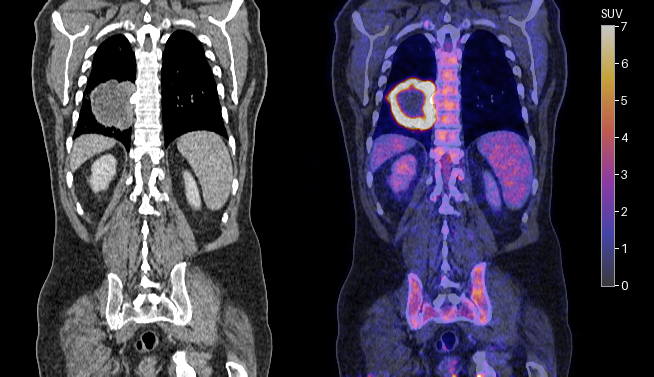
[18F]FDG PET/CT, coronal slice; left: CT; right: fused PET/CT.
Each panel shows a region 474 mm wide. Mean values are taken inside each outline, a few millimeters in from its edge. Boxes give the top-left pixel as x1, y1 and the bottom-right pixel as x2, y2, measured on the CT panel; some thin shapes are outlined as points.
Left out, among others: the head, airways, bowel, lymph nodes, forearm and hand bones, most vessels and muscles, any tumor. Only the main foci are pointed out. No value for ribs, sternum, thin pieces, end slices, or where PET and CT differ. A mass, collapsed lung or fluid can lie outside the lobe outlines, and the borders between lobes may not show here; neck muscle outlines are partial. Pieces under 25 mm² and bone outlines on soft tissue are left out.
The plane lies in the back part of the trunk.
On this slice:
- Left kidney: x1=182 y1=171 x2=200 y2=209
- Right kidney: x1=87 y1=154 x2=116 y2=192; SUVmean 2.8
- Liver: x1=70 y1=133 x2=115 y2=170; SUVmean 2.1
- Left lower lobe: x1=162 y1=32 x2=225 y2=145; SUVmean 0.6
- Right lower lobe: x1=115 y1=128 x2=130 y2=149 and x1=85 y1=73 x2=100 y2=91 and x1=74 y1=122 x2=94 y2=136 and x1=123 y1=66 x2=134 y2=82 and x1=95 y1=124 x2=106 y2=132 and x1=109 y1=129 x2=111 y2=134 and x1=84 y1=118 x2=86 y2=123 and x1=86 y1=103 x2=88 y2=108 and x1=84 y1=111 x2=87 y2=115 and x1=82 y1=105 x2=84 y2=108 and x1=88 y1=114 x2=89 y2=119
- Left upper lobe: outline 178,30 184,30 185,32 192,34 194,38 199,41 204,57 191,46 188,39 182,33 179,33
- Right upper lobe: x1=92 y1=34 x2=134 y2=80; SUVmean 0.6
- Spleen: x1=177 y1=131 x2=231 y2=209; SUVmean 2.4
- Left deep back muscles: x1=150 y1=204 x2=183 y2=277 and x1=151 y1=2 x2=170 y2=25; SUVmean 0.9
- Right deep back muscles: x1=104 y1=201 x2=140 y2=286 and x1=120 y1=6 x2=143 y2=27; SUVmean 0.9
- Left gluteus maximus: x1=229 y1=306 x2=252 y2=357; SUVmean 0.5
- Right gluteus maximus: x1=61 y1=294 x2=108 y2=376; SUVmean 0.6
- Left gluteus medius: x1=185 y1=266 x2=238 y2=357; SUVmean 0.6
- Right gluteus medius: x1=96 y1=281 x2=105 y2=303
- Left hip bone: x1=171 y1=263 x2=191 y2=323 and x1=173 y1=351 x2=195 y2=376; SUVmean 2.9
- Right hip bone: x1=105 y1=272 x2=121 y2=327; SUVmean 2.9
- Sacrum: x1=118 y1=293 x2=177 y2=327; SUVmean 2.5
- Left femur: x1=226 y1=362 x2=246 y2=376; SUVmean 0.6
- Left scapula: outline 233,0 242,1 232,18 224,24 224,29 229,39 232,53 236,102 234,102 231,95 233,77 230,68 231,56 228,41 219,26 209,20 209,17 212,17 215,21 222,21 227,16; SUVmean 1.0
- Right scapula: outline 54,11 58,13 64,29 70,36 78,34 85,29 85,26 87,28 84,35 76,37 72,41 67,60 67,100 65,104 63,104 65,66 70,41 66,35 57,29 53,22 52,13; SUVmean 1.1
- Vertebrae (parts of 17 levels): x1=141 y1=0 x2=148 y2=5 and x1=143 y1=13 x2=149 y2=22 and x1=136 y1=19 x2=168 y2=35 and x1=125 y1=21 x2=133 y2=29 and x1=151 y1=34 x2=158 y2=52 and x1=137 y1=36 x2=144 y2=52 and x1=137 y1=53 x2=158 y2=68 and x1=135 y1=69 x2=158 y2=82 and x1=133 y1=83 x2=160 y2=97 and x1=131 y1=98 x2=158 y2=110 and x1=134 y1=113 x2=160 y2=127 and x1=133 y1=129 x2=160 y2=145 and x1=133 y1=148 x2=158 y2=162 and x1=134 y1=163 x2=141 y2=194 and x1=149 y1=169 x2=160 y2=183 and x1=150 y1=186 x2=152 y2=194 and x1=154 y1=188 x2=167 y2=200 and x1=129 y1=189 x2=135 y2=200 and x1=138 y1=195 x2=152 y2=213 and x1=141 y1=221 x2=147 y2=237 and x1=142 y1=242 x2=146 y2=256 and x1=141 y1=261 x2=148 y2=271 and x1=140 y1=276 x2=158 y2=288; SUVmean 3.1 away from the focus
- Right ribs: outline 110,24 120,25 119,27 115,27 114,29 111,29 110,31 107,31 100,37 96,38 99,32 103,30 106,26 109,26 and x1=126 y1=34 x2=134 y2=40 and x1=85 y1=47 x2=94 y2=57 and x1=135 y1=49 x2=138 y2=57 and x1=82 y1=62 x2=89 y2=72 and x1=78 y1=77 x2=84 y2=85 and x1=75 y1=92 x2=81 y2=104 and x1=73 y1=111 x2=77 y2=125 and x1=67 y1=137 x2=70 y2=151 and x1=129 y1=150 x2=133 y2=157 and x1=67 y1=173 x2=70 y2=187 and x1=76 y1=203 x2=81 y2=213
- Left ribs: x1=176 y1=21 x2=194 y2=27 and x1=161 y1=34 x2=167 y2=42 and x1=200 y1=36 x2=211 y2=46 and x1=157 y1=49 x2=161 y2=59 and x1=206 y1=51 x2=213 y2=61 and x1=214 y1=68 x2=220 y2=76 and x1=217 y1=84 x2=223 y2=98 and x1=222 y1=107 x2=227 y2=121 and x1=229 y1=137 x2=234 y2=153 and x1=161 y1=150 x2=162 y2=157 and x1=233 y1=180 x2=237 y2=194 and x1=222 y1=214 x2=227 y2=220
An area of increased uptake lies in the chest, right of the midline, next to the right lower lobe and the right upper lobe, covering x1=85 y1=77 x2=136 y2=130; peak above SUV 7, the top of the scale. Focal uptake in the spine, at x1=139 y1=150 x2=142 y2=153: peak SUV 4.5 in this picture.